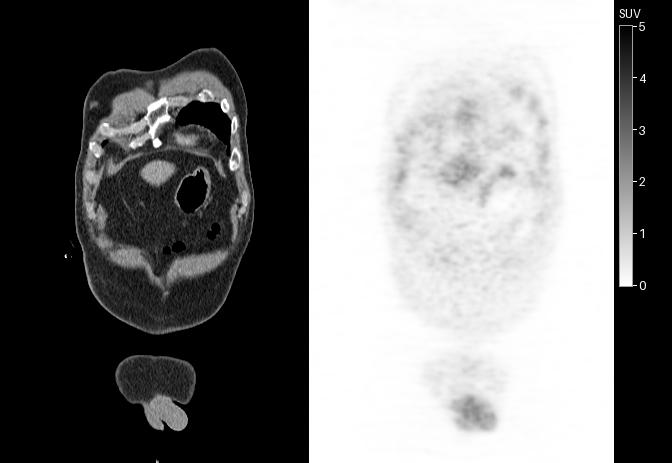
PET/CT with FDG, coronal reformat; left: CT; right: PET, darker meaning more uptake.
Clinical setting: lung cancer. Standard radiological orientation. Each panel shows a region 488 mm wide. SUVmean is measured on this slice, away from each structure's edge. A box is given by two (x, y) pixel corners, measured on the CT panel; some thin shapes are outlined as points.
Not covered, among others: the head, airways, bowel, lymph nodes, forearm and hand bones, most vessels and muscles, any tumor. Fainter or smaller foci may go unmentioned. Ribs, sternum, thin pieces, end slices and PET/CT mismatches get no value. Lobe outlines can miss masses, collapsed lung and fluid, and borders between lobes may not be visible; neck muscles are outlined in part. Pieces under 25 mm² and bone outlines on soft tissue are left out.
The plane lies in the front part of the trunk.
Anatomy and uptake:
Liver: (138, 159)-(177, 186); mean SUV 1.8
Middle lobe of the right lung: (102, 141)-(106, 145)
Upper lobe of the left lung: (177, 101)-(230, 143); mean SUV 0.3
Stomach with its contents: (174, 167)-(209, 213); mean SUV 0.5
Right ventricle: (174, 131)-(200, 145)
Sternum: (145, 97)-(167, 145)
Left ribs: (199, 90)-(213, 102) and (221, 99)-(228, 111) and (231, 118)-(236, 132) and (229, 148)-(242, 170)